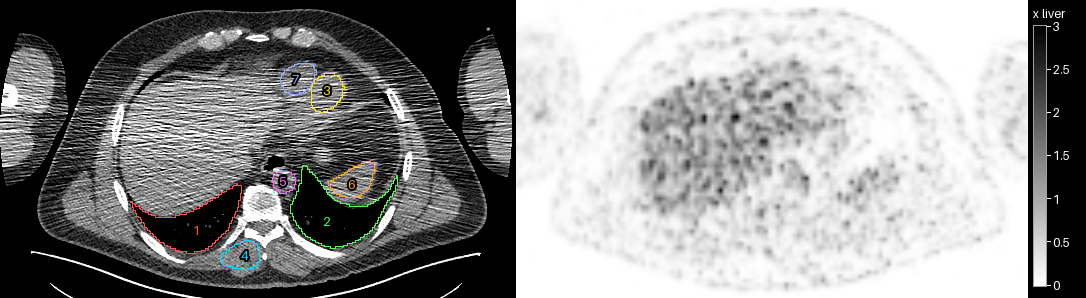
18F-FDG PET/CT, axial view; CT on the left, PET in inverted gray scale on the right.
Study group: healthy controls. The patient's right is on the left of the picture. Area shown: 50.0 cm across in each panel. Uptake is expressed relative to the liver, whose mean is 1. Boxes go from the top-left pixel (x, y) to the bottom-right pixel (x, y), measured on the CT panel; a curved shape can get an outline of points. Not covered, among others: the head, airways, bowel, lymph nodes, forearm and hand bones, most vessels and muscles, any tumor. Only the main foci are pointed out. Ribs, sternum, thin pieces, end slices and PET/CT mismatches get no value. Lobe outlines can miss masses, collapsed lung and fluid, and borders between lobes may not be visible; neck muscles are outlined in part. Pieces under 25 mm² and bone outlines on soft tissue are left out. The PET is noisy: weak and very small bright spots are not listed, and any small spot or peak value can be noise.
Level of the lung bases and upper abdomen.
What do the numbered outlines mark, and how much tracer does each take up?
1: lower lobe of the right lung, about 0.3 x liver
2: lower lobe of the left lung, about 0.3 x liver
3: heart muscle
4: right paraspinal muscles, about 0.2 x liver
5: aorta, about 1.0 x liver
6: spleen, about 0.9 x liver
7: right ventricle, about 0.3 x liver
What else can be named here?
Liver: (120, 80) to (271, 214); here 1.1 times the whole liver's mean
Middle lobe of the right lung: (141, 72) to (160, 88)
Upper lobe of the left lung: (382, 94) to (387, 102)
Stomach with its contents: (316, 149) to (329, 160)
IVC: (232, 146) to (258, 174); about 1.0 x liver
Left paraspinal muscles: (269, 240) to (313, 269); about 0.2 x liver
Right humerus: (2, 84) to (18, 106); about 0.2 x liver
Sternum: (248, 35) to (267, 41)
Vertebrae (parts of two levels): (243, 186) to (280, 220) and (271, 226) to (282, 232) and (246, 229) to (256, 232) and (246, 232) to (282, 246)
Right ribs: (112, 107) to (122, 143) and (115, 181) to (126, 211) and (221, 218) to (245, 248) and (141, 233) to (183, 262)
Left ribs: (386, 89) to (404, 118) and (403, 152) to (411, 180) and (372, 206) to (394, 239) and outline (284, 216) (290, 227) (303, 239) (339, 255) (326, 257) (315, 254) (296, 243) (282, 225)